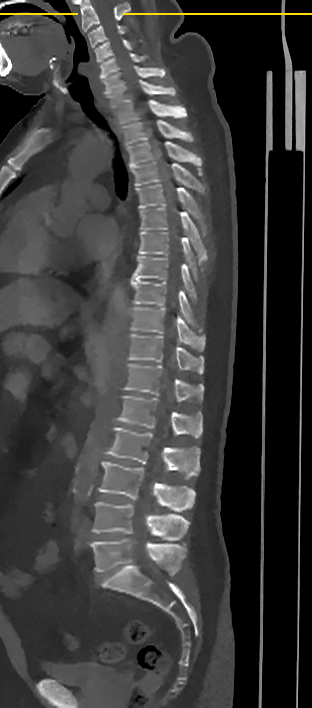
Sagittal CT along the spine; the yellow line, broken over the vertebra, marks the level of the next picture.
Level: C2.
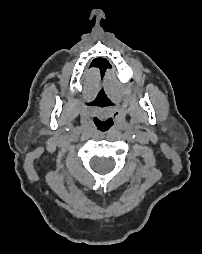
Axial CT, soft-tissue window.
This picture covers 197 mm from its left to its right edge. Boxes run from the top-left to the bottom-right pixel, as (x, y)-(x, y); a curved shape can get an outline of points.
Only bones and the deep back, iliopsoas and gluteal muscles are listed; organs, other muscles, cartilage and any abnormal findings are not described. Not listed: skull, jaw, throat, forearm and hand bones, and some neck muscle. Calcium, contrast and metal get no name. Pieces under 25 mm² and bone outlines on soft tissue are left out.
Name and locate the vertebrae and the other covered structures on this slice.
C2 vertebra: (79, 141)-(127, 192).